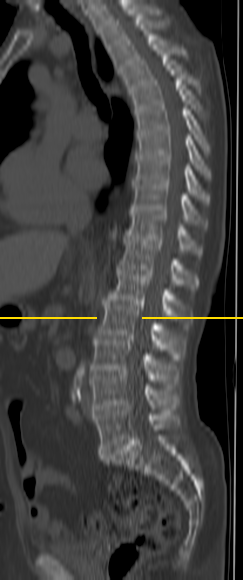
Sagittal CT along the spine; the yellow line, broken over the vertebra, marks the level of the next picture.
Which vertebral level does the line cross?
The slice is at L2.
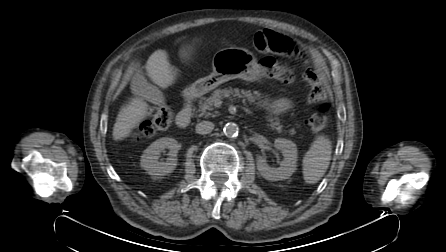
Transverse CT slice, soft-tissue window.
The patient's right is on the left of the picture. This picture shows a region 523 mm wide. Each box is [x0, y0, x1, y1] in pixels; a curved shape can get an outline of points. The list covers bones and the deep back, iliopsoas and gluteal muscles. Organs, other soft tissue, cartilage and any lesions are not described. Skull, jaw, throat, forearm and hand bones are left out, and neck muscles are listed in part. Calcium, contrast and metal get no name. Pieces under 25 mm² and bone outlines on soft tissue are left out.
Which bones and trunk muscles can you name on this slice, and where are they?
Structures:
- Part of L1: [212, 189, 229, 218] and [206, 188, 214, 198]
- L2 vertebra: [181, 143, 241, 198]
- Left 9th rib: [338, 109, 345, 120]
- Left 10th rib: [336, 141, 342, 153]
- Left 11th rib: [317, 180, 326, 192]
- Right 10th rib: [100, 122, 106, 133]
- Right 11th rib: [107, 166, 119, 180]
- Left humerus: [383, 172, 427, 200]
- Right humerus: [21, 151, 71, 190]
- Left deep back muscles: [224, 195, 281, 228]
- Right deep back muscles: [154, 195, 210, 223]
- Left psoas: [244, 155, 252, 182]
- Right psoas: [184, 151, 195, 179]